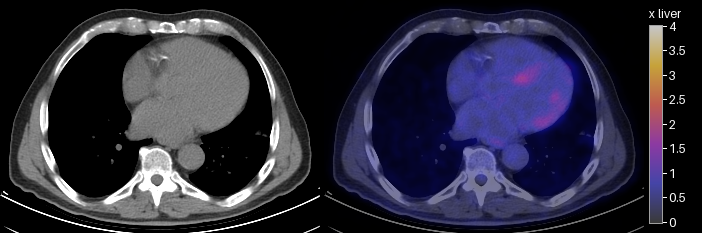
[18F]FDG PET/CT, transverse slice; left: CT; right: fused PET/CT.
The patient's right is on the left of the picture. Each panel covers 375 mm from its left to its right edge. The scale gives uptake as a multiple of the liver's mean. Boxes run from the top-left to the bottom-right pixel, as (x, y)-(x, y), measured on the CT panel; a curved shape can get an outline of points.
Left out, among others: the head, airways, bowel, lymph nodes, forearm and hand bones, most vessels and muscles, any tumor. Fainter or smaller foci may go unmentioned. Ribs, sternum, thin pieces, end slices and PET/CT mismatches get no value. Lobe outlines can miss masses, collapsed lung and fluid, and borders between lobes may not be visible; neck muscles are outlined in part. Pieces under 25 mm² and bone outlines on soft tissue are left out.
Thoracic level.
The lower lobe of the left lung is at (189, 132)-(267, 196), about 0.3 x liver. Lower lobe of the right lung, (48, 102)-(151, 196), about 0.3 x liver. Middle lobe of the right lung (49, 34)-(150, 107): about 0.2 x liver. Upper lobe of the left lung, (219, 73)-(271, 136) and outline (225, 37) (233, 38) (246, 48) (256, 60) (256, 66) (256, 63) (251, 58) (248, 60) (246, 56) (241, 58) (240, 55) (236, 54) (233, 48) (224, 41), about 0.3 x liver. Heart muscle outline (225, 59) (244, 69) (248, 77) (248, 92) (232, 119) (219, 127) (208, 128) (202, 121) (220, 116) (235, 100) (239, 88) (238, 77) (229, 68) (220, 69) (198, 83) (189, 82) (183, 76): about 1.3 x liver. Left atrium, (135, 98)-(201, 139), about 0.7 x liver. Right atrium (122, 52)-(154, 101): about 0.7 x liver. The left ventricle is at (175, 69)-(238, 120), about 0.8 x liver. The right ventricle is at (153, 38)-(225, 75), about 0.7 x liver. Aorta (178, 144)-(205, 169) and (160, 78)-(169, 90): about 0.7 x liver. The left paraspinal muscles are at (161, 193)-(204, 214), about 0.3 x liver. Right paraspinal muscles, (118, 193)-(151, 213), about 0.3 x liver. Sternum at (150, 22)-(179, 32). The vertebrae (parts of two levels) are at (140, 148)-(175, 190) and (152, 192)-(161, 204), about 0.6 x liver. Right ribs at outline (78, 42) (80, 48) (69, 58) (60, 71) (55, 74) (61, 59) and (40, 104)-(47, 133) and (42, 147)-(54, 169) and outline (139, 172) (142, 178) (134, 184) (128, 195) (112, 202) (105, 202) (107, 198) (129, 183) and (56, 179)-(82, 203). Left ribs: (257, 57)-(274, 98) and (270, 123)-(278, 149) and (259, 161)-(273, 183) and outline (173, 172) (190, 186) (203, 193) (206, 198) (203, 199) (184, 192) (181, 186) (172, 178) and (223, 190)-(249, 206).